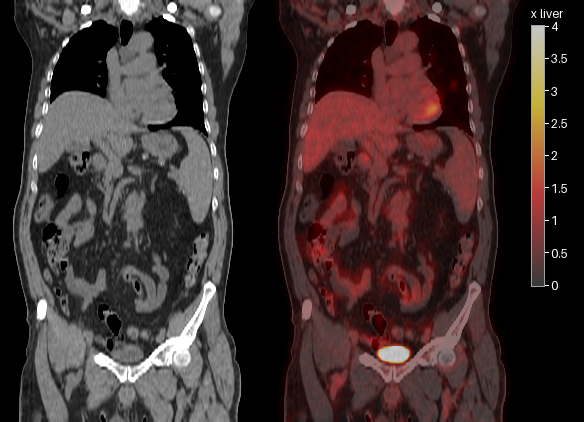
FDG PET/CT, coronal slice; CT on the left, PET fused with CT on the right.
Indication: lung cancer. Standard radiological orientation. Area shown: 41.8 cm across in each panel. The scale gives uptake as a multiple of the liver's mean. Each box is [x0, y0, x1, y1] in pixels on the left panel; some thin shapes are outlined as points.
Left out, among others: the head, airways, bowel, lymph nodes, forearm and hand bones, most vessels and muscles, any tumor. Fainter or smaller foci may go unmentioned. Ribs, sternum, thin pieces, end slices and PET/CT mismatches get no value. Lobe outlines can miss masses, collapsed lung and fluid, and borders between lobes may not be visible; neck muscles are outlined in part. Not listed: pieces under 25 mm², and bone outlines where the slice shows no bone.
The plane lies in the middle of the trunk.
Outlined structures:
Left adrenal gland: [151, 175, 155, 190]
Urinary bladder: [111, 347, 142, 362]; peak above 4 times the liver's mean, the top of the scale
Gallbladder: [67, 141, 87, 152]
Liver: [37, 91, 142, 171]; here 1.0 times the whole liver's mean
Left lower lobe: outline 187,113 191,113 192,116 203,116 206,133 203,130 199,130 198,127 192,127 191,124 168,124 167,127 157,127 156,130 151,130 148,127 148,125 167,125 168,122 173,121 175,116 186,116
Right lower lobe: [50, 97, 53, 99]
Right middle lobe: [50, 72, 106, 96]; mean uptake 0.3 times the liver's
Left upper lobe: [145, 19, 202, 115]; mean uptake 0.2 times the liver's
Right upper lobe: [53, 22, 116, 74]; mean uptake 0.2 times the liver's
Pancreas: [103, 159, 116, 187]; mean uptake 0.6 times the liver's
Spleen: [178, 128, 211, 221]; mean uptake 0.7 times the liver's
Stomach: [142, 131, 177, 158]; mean uptake 0.7 times the liver's
Myocardium: outline 158,88 167,88 169,93 172,94 176,109 174,118 171,121 166,121 165,124 144,124 143,121 140,121 141,113 147,119 162,119 163,116 167,115 167,103 161,93 156,93; mean uptake 1.1 times the liver's
Left atrium: [124, 78, 154, 112]; mean uptake 0.8 times the liver's
Right atrium: [109, 84, 131, 115]; mean uptake 0.8 times the liver's
Left ventricle: [143, 94, 167, 118]; mean uptake 1.1 times the liver's
Aorta: [129, 34, 153, 49]; mean uptake 0.7 times the liver's
Left external iliac artery: [160, 328, 164, 333]
Right external iliac or femoral artery: [83, 331, 88, 337]
Right femoral artery: [69, 375, 72, 380]
Left external iliac or femoral vein: [156, 334, 163, 343]
Right external iliac or femoral vein: [86, 331, 92, 346]
Right femoral vein: [77, 369, 80, 374]
Portal and splenic vein: outline 92,138 101,138 120,159 120,165 123,169 121,174 117,174 116,166 111,165 110,159 94,143 and [170, 169, 176, 174]
Pulmonary artery: [121, 56, 153, 74]; mean uptake 0.8 times the liver's
Left gluteus medius: [213, 319, 216, 330]
Left gluteus minimus: [201, 306, 214, 343]; mean uptake 0.4 times the liver's
Left iliopsoas: outline 200,291 202,291 202,302 192,318 184,325 177,337 167,337 170,319 176,313 182,313 183,309 186,309 193,300 196,300 and [181, 359, 201, 387]; mean uptake 0.2 times the liver's
Right iliopsoas: [48, 316, 84, 371]; mean uptake 0.3 times the liver's
Left ilium, acetabulum and pubic bone: outline 208,281 213,284 215,290 205,306 202,321 199,322 195,337 191,343 188,346 180,343 177,349 174,350 172,362 169,365 149,365 142,374 137,375 135,380 129,380 129,366 141,366 157,347 161,347 170,338 181,337 184,328 192,321 203,302 204,288; mean uptake 0.4 times the liver's
Right pubic bone: [96, 353, 126, 380]; mean uptake 0.5 times the liver's
Right ilium: [37, 300, 46, 318]
Left clavicle: [168, 3, 175, 12]
Right clavicle: [82, 6, 89, 15]
Left femur: [173, 350, 189, 365]
Left humerus: [211, 9, 219, 15]
Vertebra: [119, 0, 139, 12]; mean uptake 0.6 times the liver's
Right ribs: [81, 22, 90, 27] and [63, 38, 68, 46] and [53, 53, 57, 65] and [48, 72, 52, 80] and [45, 88, 49, 96] and [43, 103, 47, 115] and [36, 125, 41, 137] and [33, 153, 36, 168] and [31, 181, 35, 190]
Left ribs: [164, 9, 174, 21] and [187, 28, 193, 37] and [194, 44, 199, 55] and [199, 63, 203, 74] and [201, 84, 205, 93] and [203, 100, 207, 112] and [205, 122, 209, 130] and [211, 144, 215, 155] and [214, 169, 218, 177] and [213, 197, 217, 208]